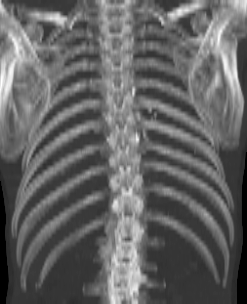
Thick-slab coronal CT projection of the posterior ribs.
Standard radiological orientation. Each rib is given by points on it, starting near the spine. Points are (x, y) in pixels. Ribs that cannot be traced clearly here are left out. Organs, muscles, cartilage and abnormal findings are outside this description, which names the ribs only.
Right 1st rib: (85, 8)
Left 1st rib: (144, 7) (165, 16)
Right 2nd rib: (86, 17) (46, 43)
Left 2nd rib: (144, 16) (186, 36)
Right 3rd rib: (86, 34)
Left 3rd rib: (145, 32) (166, 33)
Right 4th rib: (87, 48)
Left 4th rib: (146, 45) (167, 50)
Right 5th rib: (88, 66) (67, 72)
Left 5th rib: (146, 63) (167, 69)
Right 6th rib: (88, 85) (67, 92) (49, 109)
Left 6th rib: (146, 82) (168, 89) (188, 100)
Right 7th rib: (90, 103) (69, 112) (50, 127)
Left 7th rib: (147, 101) (169, 110) (191, 122)
Right 8th rib: (91, 124) (71, 134) (51, 148)
Left 8th rib: (149, 124) (171, 130) (192, 143)
Right 9th rib: (93, 149) (73, 159) (53, 172)
Left 9th rib: (150, 144) (173, 154) (194, 164)
Right 10th rib: (95, 171) (75, 182) (56, 196)
Left 10th rib: (152, 164) (174, 172) (196, 183)
Right 11th rib: (96, 196) (77, 207) (56, 223)
Left 11th rib: (155, 188) (175, 194) (198, 210)
Right 12th rib: (98, 223) (76, 236) (52, 257)
Left 12th rib: (156, 216) (177, 226) (196, 242)